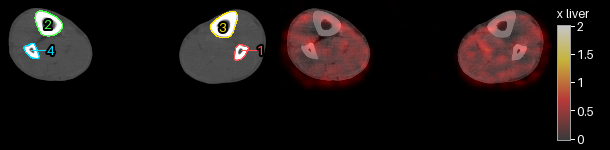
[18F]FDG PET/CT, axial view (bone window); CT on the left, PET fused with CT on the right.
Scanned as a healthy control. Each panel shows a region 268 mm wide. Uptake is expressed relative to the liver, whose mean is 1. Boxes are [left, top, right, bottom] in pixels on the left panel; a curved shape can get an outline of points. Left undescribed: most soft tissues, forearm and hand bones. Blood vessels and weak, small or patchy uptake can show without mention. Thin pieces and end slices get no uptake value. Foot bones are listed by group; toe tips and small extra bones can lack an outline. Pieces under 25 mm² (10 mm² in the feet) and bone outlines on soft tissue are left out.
The slice passes through the lower legs.
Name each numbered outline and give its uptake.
1: left fibula
2: right tibia, mean uptake 0.2 times the liver's
3: left tibia, mean uptake 0.3 times the liver's
4: right fibula